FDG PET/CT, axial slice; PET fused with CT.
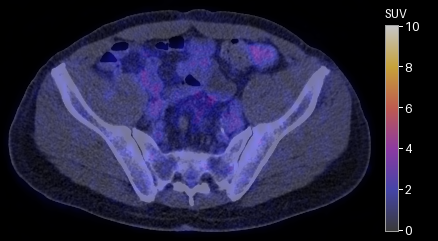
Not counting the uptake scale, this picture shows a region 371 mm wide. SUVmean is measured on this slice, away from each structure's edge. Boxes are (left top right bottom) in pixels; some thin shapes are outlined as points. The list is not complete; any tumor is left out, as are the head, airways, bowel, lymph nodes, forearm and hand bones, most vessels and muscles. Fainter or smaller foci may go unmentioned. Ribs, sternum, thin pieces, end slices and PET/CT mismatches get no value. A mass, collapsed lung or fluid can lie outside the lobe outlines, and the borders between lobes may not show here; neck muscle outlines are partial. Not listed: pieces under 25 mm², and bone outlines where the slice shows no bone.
The slice passes through the pelvis.
Left iliac artery at (230 102 240 113). The right iliac artery is at (152 102 163 108). The left iliac vein is at (223 112 242 128), SUVmean about 2.4. Right iliac vein: (146 103 157 119). Left deep back muscles (198 194 222 207): SUVmean about 0.8. The right deep back muscles are at (161 189 186 207), SUVmean about 0.9. Left gluteus maximus (244 166 320 204): SUVmean about 0.6. Right gluteus maximus, outline 53,160 72,163 122,183 133,194 133,202 120,201 75,181 58,170, SUVmean about 0.6. Left gluteus medius, outline 340,91 348,98 348,125 342,147 319,161 297,162 264,173 274,155 323,121, SUVmean about 0.7. Right gluteus medius, (33 105 119 173), SUVmean about 0.6. Left gluteus minimus, outline 326,77 336,82 336,93 322,121 299,136 287,139 289,132 314,110 321,82, SUVmean about 1.0. Right gluteus minimus outline 49,86 56,92 60,104 91,129 96,137 70,127 53,111 50,107: SUVmean about 0.9. The left iliopsoas is at (241 60 316 122), SUVmean about 0.8. Right iliopsoas (75 69 145 124): SUVmean about 0.9. The left ilium is at outline 321,66 325,66 328,73 320,82 311,113 280,138 256,178 239,198 234,201 229,198 227,189 252,136 250,131 260,123 279,117, SUVmean about 1.5. Right ilium, outline 61,63 93,111 113,125 126,126 133,132 131,136 156,188 151,201 140,198 106,140 64,104 52,76 52,69, SUVmean about 1.4. Sacrum (134 131 249 204): SUVmean about 1.6.